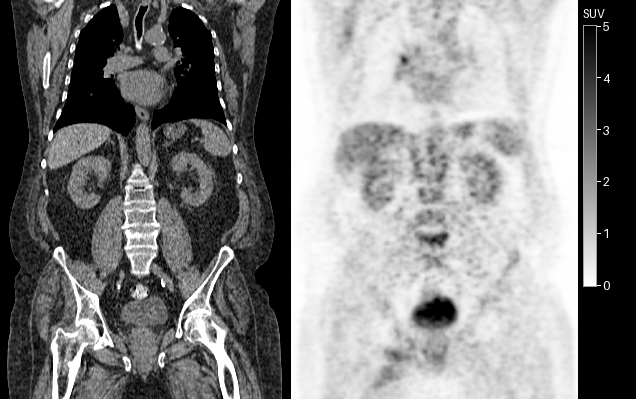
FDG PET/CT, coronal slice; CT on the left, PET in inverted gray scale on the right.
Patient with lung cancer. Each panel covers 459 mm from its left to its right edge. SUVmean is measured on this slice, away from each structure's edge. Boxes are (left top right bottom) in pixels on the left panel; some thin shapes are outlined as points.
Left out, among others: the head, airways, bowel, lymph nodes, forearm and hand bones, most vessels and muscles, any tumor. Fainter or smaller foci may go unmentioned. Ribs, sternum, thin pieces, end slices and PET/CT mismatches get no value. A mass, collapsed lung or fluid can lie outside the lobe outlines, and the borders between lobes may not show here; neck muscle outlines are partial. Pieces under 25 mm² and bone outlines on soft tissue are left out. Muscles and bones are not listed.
The plane lies in the middle of the trunk.
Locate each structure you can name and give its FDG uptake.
On this slice:
- Left adrenal gland: (163 140 171 145)
- Right adrenal gland: (108 137 113 143)
- Urinary bladder: (121 296 165 325); peak above SUV 5, the top of the scale
- Left kidney: (171 152 212 205); SUVmean 2.2
- Right kidney: (67 155 111 207); SUVmean 2.1
- Liver: (47 124 109 168); SUVmean 2.2
- Left lower lobe: (151 82 225 126); SUVmean 0.3
- Right lower lobe: (53 77 133 134); SUVmean 0.4
- Right middle lobe: (71 67 104 80)
- Left upper lobe: (169 7 215 98); SUVmean 0.5
- Right upper lobe: (73 6 121 70); SUVmean 0.4
- Spleen: (189 120 229 156); SUVmean 1.9
- Stomach: (163 124 184 138); SUVmean 2.4
- Left thyroid lobe: (153 0 157 6)
- Left atrium: (122 69 162 102); SUVmean 1.6
- Aorta: (135 124 150 164) and (144 28 165 44); SUVmean 2.0
- Left iliac vein: outline 152,262 160,266 170,277 172,289 169,289 165,281 152,271; SUVmean 1.1
- Portal and splenic vein: (199 139 204 141)
- Pulmonary artery: (108 54 137 72) and (154 47 170 63); SUVmean 1.7
A focus of increased uptake lies in the spine, at (140 238 145 241); peak SUV 4.8 in this picture. There is a focus of increased uptake in the chest, right of the midline, next to the pulmonary artery and the right upper lobe (peak SUV 4.3 in this picture), at (110 56 113 61). There is a focus of increased uptake in the spine (peak SUV 4.2 in this picture), at (147 242 150 243).